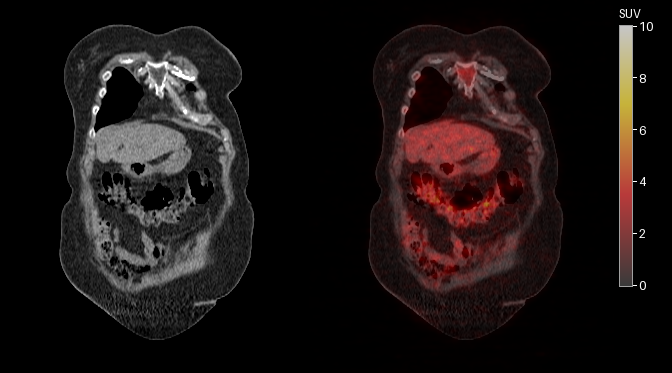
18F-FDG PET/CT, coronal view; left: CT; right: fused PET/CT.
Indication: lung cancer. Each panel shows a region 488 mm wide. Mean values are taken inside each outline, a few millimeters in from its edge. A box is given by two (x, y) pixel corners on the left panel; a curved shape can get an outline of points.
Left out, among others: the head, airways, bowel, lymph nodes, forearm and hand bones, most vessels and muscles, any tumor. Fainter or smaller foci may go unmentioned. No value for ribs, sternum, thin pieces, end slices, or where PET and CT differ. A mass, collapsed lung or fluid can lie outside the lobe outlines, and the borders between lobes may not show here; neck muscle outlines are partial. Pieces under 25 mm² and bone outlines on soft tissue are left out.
The plane lies in the front part of the trunk.
| Structure | Location | Uptake |
|---|---|---|
| liver | (95, 124)-(185, 162) | SUVmean about 2.7 |
| right middle lobe | (95, 77)-(141, 128) | SUVmean about 0.5 |
| left upper lobe | (186, 84)-(193, 89) | - |
| right upper lobe | (112, 67)-(132, 78) | - |
| stomach | (120, 146)-(190, 177) | SUVmean about 2.4 |
| sternum | (145, 62)-(168, 95) | - |
| right ribs | (103, 71)-(110, 80) and (99, 88)-(105, 96) and (92, 107)-(98, 113) and (90, 129)-(93, 136) | - |
There is increased uptake outside the named organs at (174, 201)-(181, 207), (122, 195)-(129, 201) and (138, 206)-(143, 211) (highest among them: peak SUV 5.7 in this picture).